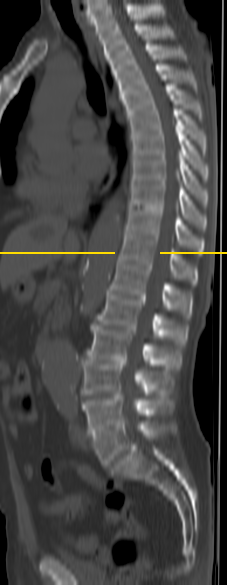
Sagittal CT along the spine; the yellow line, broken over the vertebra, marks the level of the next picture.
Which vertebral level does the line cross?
The slice is at T11.
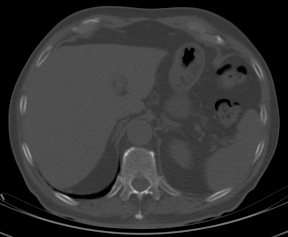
Axial CT, bone window.
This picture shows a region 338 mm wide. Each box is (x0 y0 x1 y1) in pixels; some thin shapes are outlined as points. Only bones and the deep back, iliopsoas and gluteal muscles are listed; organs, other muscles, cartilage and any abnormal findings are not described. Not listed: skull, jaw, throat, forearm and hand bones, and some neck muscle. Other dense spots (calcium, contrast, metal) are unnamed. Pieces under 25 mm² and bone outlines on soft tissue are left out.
Part of T10: (136 213 141 218). The T11 vertebra is at (120 148 160 200). Left 7th rib at (252 60 262 78). The left 8th rib is at (261 106 266 123). The left 9th rib is at (254 142 263 161). Left 10th rib at (206 188 231 201). Left 11th rib: (159 178 179 195). Right 7th rib: (36 46 50 66). Right 8th rib at (20 95 25 113). Right 9th rib at (22 143 31 164). Right 10th rib: (54 192 76 205). The right 11th rib is at (107 176 122 197). Left deep back muscles at (145 198 194 216). Right deep back muscles: (91 199 135 215).